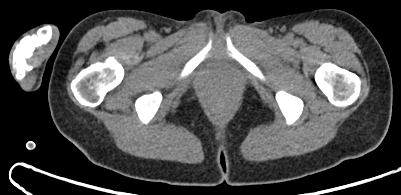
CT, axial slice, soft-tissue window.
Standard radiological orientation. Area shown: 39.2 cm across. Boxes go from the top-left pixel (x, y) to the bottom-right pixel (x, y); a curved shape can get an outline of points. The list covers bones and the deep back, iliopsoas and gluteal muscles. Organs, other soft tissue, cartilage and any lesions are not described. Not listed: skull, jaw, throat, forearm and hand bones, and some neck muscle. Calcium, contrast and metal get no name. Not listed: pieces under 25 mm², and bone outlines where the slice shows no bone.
Pelvic level.
Left ischium: (276, 91) to (303, 124). Left pubic bone: outline (227, 37) (232, 40) (239, 53) (260, 69) (266, 77) (267, 84) (251, 75) (228, 53). The right ischium is at (135, 92) to (161, 122). Right inferior pubic (ischiopubic) ramus at outline (210, 40) (211, 45) (207, 49) (206, 55) (188, 75) (179, 79) (179, 74) (185, 63) (200, 53). Left femur: (315, 63) to (361, 106). Right femur: (71, 56) to (124, 106). Left gluteus maximus: (246, 110) to (345, 160). Right gluteus maximus: (97, 112) to (200, 162). Left iliopsoas at (301, 46) to (323, 63). Right iliopsoas: (114, 35) to (142, 54).